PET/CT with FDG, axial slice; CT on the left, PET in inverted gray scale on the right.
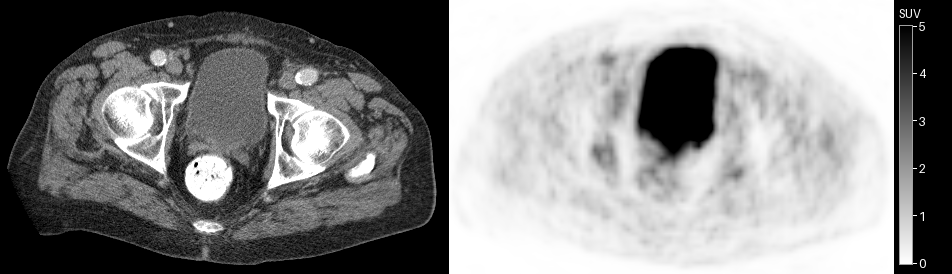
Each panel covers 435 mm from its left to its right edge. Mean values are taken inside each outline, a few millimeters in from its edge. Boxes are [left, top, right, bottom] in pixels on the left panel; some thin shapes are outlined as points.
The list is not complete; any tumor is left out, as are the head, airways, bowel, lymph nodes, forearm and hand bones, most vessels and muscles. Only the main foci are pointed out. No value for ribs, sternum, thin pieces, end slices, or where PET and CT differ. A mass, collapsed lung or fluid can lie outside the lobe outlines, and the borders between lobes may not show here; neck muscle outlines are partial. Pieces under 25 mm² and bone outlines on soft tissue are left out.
The slice passes through the pelvis.
Anatomy and uptake:
Urinary bladder: [186, 48, 267, 146]; peak above SUV 5, the top of the scale
Left femoral artery: [295, 68, 317, 84]; SUVmean 1.9
Right external iliac or femoral artery: [151, 50, 165, 64]
Left external iliac or femoral vein: [278, 73, 296, 89]
Right external iliac or femoral vein: [166, 57, 182, 73]
Left gluteus maximus: [237, 181, 398, 238]; SUVmean 0.7
Right gluteus maximus: [41, 157, 179, 227]; SUVmean 0.7
Right gluteus medius: [51, 91, 90, 158]; SUVmean 0.9
Right gluteus minimus: outline 88,87 91,88 87,99 88,116 110,142 111,149 97,146 81,123 78,101; SUVmean 1.0
Left iliopsoas: [303, 79, 354, 106]; SUVmean 1.1
Right iliopsoas: [112, 51, 151, 80]; SUVmean 0.9
Left hip bone around the acetabulum: [268, 93, 322, 189]; SUVmean 1.4
Right ilium, acetabulum and superior pubic ramus: [115, 82, 190, 173]; SUVmean 1.5
Coccyx or lowest sacrum: [195, 221, 219, 232]
Left femur: [291, 110, 349, 166] and [348, 152, 374, 179]; SUVmean 0.6
Right femur: [101, 86, 153, 139]; SUVmean 0.6